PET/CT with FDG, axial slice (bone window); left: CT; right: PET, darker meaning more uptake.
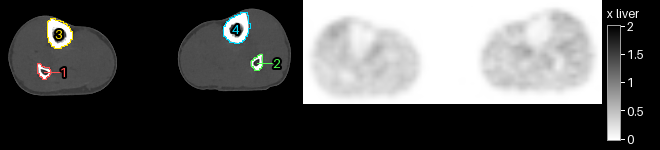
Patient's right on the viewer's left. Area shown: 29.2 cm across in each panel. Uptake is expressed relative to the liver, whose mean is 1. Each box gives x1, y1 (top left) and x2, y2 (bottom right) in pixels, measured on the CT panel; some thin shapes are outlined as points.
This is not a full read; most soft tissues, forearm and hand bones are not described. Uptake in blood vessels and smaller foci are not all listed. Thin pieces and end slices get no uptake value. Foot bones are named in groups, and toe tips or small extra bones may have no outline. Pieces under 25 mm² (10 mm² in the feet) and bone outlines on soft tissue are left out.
Lower legs.
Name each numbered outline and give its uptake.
1: right fibula
2: left fibula
3: right tibia, about 0.1 x liver
4: left tibia, about 0.1 x liver